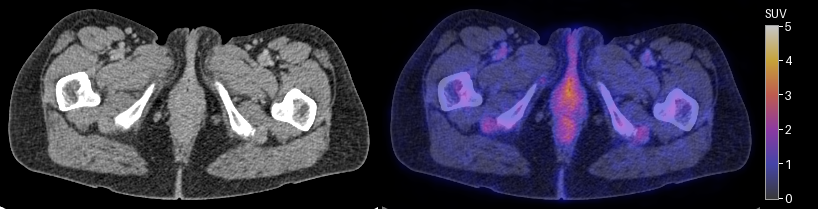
FDG PET/CT, transverse slice; left: CT; right: fused PET/CT.
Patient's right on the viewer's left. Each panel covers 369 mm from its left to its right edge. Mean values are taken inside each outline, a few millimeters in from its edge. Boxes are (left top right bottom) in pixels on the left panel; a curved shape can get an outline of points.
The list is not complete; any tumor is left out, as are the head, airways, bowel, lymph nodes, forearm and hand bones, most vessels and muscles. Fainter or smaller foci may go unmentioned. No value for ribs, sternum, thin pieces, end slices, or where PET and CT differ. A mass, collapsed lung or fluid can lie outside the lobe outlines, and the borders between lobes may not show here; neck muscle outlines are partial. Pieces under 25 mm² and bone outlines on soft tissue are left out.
Pelvis.
Left gluteus maximus (212 134 325 178): SUVmean 0.6. Right gluteus maximus (46 116 143 173): SUVmean 0.6. The left inferior pubic (ischiopubic) ramus and ischium are at outline 216,82 223,86 235,110 254,129 252,135 239,135 233,130, SUVmean 1.5. Right inferior pubic (ischiopubic) ramus and ischium outline 152,85 140,116 128,127 116,124 116,117 131,108: SUVmean 1.2. Left femur, (272 88 316 130), SUVmean 1.2. Right femur (56 72 99 110): SUVmean 1.2.